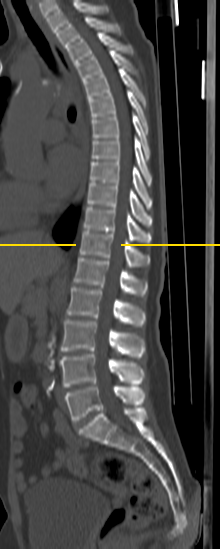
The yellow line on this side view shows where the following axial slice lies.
The line runs through the body of T12.
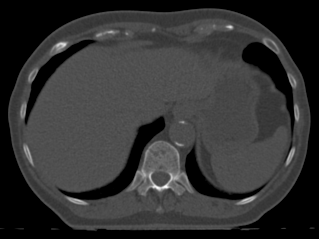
Axial CT, bone window.
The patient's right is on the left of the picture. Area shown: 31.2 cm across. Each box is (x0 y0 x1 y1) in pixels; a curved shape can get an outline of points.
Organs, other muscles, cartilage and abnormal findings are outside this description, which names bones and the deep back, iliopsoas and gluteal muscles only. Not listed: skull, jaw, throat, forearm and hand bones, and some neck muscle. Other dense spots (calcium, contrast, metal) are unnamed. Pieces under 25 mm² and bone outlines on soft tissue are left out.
| Structure | Location |
|---|---|
| T12 vertebra | (138 141 183 195) |
| left 7th rib | (263 38 279 52) |
| left 8th rib | (287 71 296 87) |
| left 9th rib | (294 104 299 120) |
| left 10th rib | (286 147 294 164) |
| left 11th rib | (237 195 257 203) |
| left 12th rib | (179 173 193 192) |
| right 7th rib | (52 42 66 54) |
| right 8th rib | (29 68 37 81) |
| right 9th rib | (21 101 25 117) |
| right 10th rib | (23 144 32 164) |
| right 11th rib | (64 196 86 204) |
| right 12th rib | (126 171 142 190) |
| left deep back muscles | (164 195 223 215) |
| right deep back muscles | (98 195 156 215) |